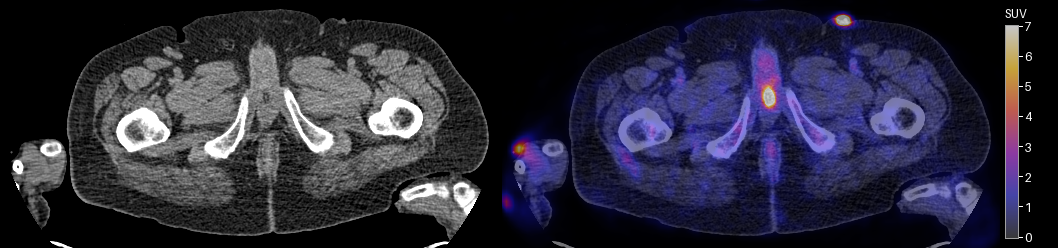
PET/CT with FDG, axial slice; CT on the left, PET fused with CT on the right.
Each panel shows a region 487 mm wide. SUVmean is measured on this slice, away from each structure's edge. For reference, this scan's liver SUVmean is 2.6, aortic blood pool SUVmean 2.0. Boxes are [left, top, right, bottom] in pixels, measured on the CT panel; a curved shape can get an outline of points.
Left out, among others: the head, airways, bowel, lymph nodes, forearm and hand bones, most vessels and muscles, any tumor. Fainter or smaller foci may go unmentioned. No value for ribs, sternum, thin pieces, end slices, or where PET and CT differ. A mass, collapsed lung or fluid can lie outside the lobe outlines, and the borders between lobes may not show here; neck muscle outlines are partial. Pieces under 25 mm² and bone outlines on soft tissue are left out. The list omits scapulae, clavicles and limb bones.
Pelvic level.
Left gluteus maximus, [305, 146, 421, 196], mean SUV 0.6. Right gluteus maximus, [118, 160, 231, 203], mean SUV 0.8. Left pelvic bone, outline 284,89 291,91 302,116 331,134 332,145 328,150 318,153 304,141 290,115, mean SUV 1.7. Right pelvic bone, outline 244,96 248,105 242,138 226,158 213,158 206,153 204,145 229,130, mean SUV 1.7.
A focus of increased uptake lies at the level of the pelvis, 24 cm right of the midline, at [12, 143, 22, 153]; SUV up to 6.7 here.
There is increased uptake outside the named organs at [332, 14, 349, 25] (peak above the display maximum of SUV 7). Uptake is also increased at [260, 85, 273, 107] (peak above the display maximum of SUV 7).